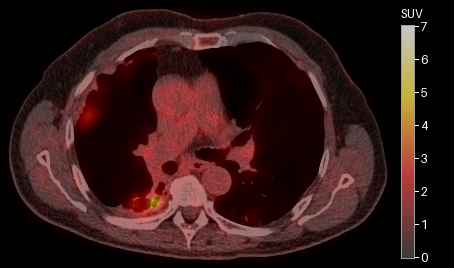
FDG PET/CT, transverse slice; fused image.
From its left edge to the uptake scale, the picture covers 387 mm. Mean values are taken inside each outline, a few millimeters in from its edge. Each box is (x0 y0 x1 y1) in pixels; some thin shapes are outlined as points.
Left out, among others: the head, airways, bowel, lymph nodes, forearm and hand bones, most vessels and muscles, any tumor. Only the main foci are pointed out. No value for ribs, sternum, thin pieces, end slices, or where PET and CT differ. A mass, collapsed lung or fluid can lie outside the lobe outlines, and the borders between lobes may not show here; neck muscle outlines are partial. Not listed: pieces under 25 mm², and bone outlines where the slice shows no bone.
Chest.
| Structure | Location | Uptake |
|---|---|---|
| lower lobe of the left lung | (216 158 318 225) | mean SUV 0.5 |
| lower lobe of the right lung | (128 175 166 196) and (108 195 124 208) | - |
| middle lobe of the right lung | (90 96 153 172) | mean SUV 0.4 |
| upper lobe of the left lung | (200 43 323 163) | mean SUV 0.4 |
| upper lobe of the right lung | (86 49 155 128) and outline 77,123 84,127 89,125 93,152 103,169 110,173 146,169 146,179 137,182 125,197 114,194 113,197 107,196 107,203 100,200 86,180 77,155 | mean SUV 0.5 |
| aorta | (153 76 189 114) and (202 166 232 195) | mean SUV 1.7 |
| pulmonary artery | (150 75 219 163) and (234 143 255 165) | mean SUV 1.7 |
| left paraspinal muscles | (194 229 235 248) | mean SUV 0.9 |
| right paraspinal muscles | (147 227 184 246) | mean SUV 1.0 |
| left scapula | outline 344,174 348,174 353,179 352,182 338,189 324,210 299,223 301,217 313,215 327,204 | - |
| right scapula | outline 44,150 48,152 49,166 53,177 73,200 84,205 85,210 70,201 54,182 48,169 38,160 37,155 | - |
| sternum | (190 33 224 48) | - |
| vertebrae (parts of two levels) | (171 176 206 206) and (196 212 207 223) and (174 213 182 222) and (174 221 206 245) | - |
| right ribs | (117 42 148 60) and (76 72 93 95) and (66 121 73 148) and (73 166 89 200) and outline 169,204 173,207 173,213 153,228 123,227 108,220 153,216 164,211 | - |
| left ribs | (265 39 275 46) and (310 73 326 106) and (319 150 327 177) and (291 196 310 220) and outline 209,202 213,210 225,219 247,227 268,228 268,234 226,232 207,214 206,206 | - |
There is a focus of increased uptake in the chest, right of the midline, next to the lower lobe of the right lung (SUV up to 4.7 here), at (148 196 161 209).